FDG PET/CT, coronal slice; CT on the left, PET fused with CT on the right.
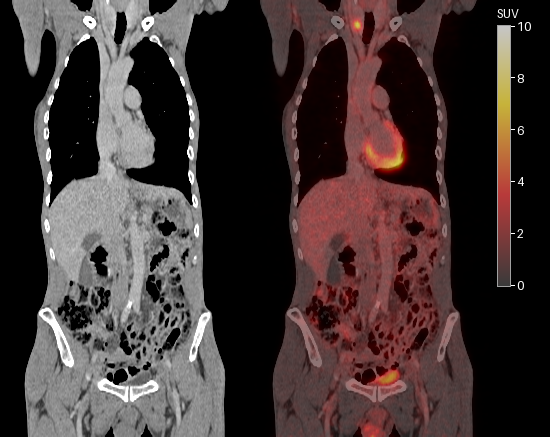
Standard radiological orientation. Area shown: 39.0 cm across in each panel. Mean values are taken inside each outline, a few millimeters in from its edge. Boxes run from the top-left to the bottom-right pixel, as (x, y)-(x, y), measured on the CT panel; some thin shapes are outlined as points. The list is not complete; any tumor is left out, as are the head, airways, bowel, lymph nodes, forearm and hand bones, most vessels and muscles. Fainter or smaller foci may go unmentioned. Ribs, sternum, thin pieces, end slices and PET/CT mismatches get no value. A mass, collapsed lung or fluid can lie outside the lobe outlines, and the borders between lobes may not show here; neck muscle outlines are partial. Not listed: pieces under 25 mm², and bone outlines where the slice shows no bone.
The plane lies in the middle of the trunk.
Gallbladder (82, 233)-(96, 248) and (80, 264)-(88, 278): SUVmean 0.9, below the liver. Liver, (49, 176)-(130, 280) and (135, 182)-(180, 196), SUVmean 2.0. Left lower lobe, (127, 129)-(191, 202), SUVmean 0.4, well below the liver. Right lower lobe (49, 131)-(98, 202): SUVmean 0.4, well below the liver. Right middle lobe, (48, 109)-(98, 140), SUVmean 0.4, well below the liver. Left upper lobe (129, 38)-(189, 143): SUVmean 0.4, well below the liver. Right upper lobe, (49, 38)-(98, 117), SUVmean 0.4, well below the liver. The pancreas is at (143, 206)-(151, 222). Stomach, (136, 189)-(187, 222), SUVmean 1.6, below the liver. Left thyroid lobe (125, 0)-(134, 27): SUVmean 1.3, below the liver. Right thyroid lobe, (104, 0)-(115, 35), SUVmean 1.4 outside the focus, below the liver. The myocardium is at outline (141, 128) (148, 129) (155, 137) (155, 158) (150, 166) (134, 168) (133, 166) (127, 166) (123, 162) (121, 150) (123, 148) (126, 157) (138, 163) (148, 158) (150, 141) (148, 135), SUVmean 5.0, well above the liver. Left atrium: (121, 124)-(139, 145). Right atrium, (95, 113)-(117, 153), SUVmean 1.4, below the liver. The left ventricle is at (123, 129)-(149, 162), SUVmean 2.3, above the liver. Aorta (105, 58)-(133, 125) and (129, 216)-(144, 299): SUVmean 1.5, below the liver. Left common iliac artery: (132, 298)-(139, 312). Left external iliac or femoral artery at (164, 358)-(170, 367). Left femoral artery at (173, 388)-(177, 397). Right common iliac artery: (120, 300)-(131, 322). The right external iliac or femoral artery is at (91, 353)-(97, 361). Left external iliac or femoral vein at (159, 364)-(169, 391). The right external iliac or femoral vein is at (92, 362)-(98, 376). Inferior vena cava (102, 212)-(124, 260) and (99, 154)-(116, 188): SUVmean 1.6, below the liver. Portal and splenic vein: (143, 214)-(145, 220). Pulmonary artery (122, 86)-(140, 108): SUVmean 1.5, below the liver. Left gluteus medius at (207, 343)-(216, 365). Right gluteus medius, (26, 334)-(45, 387), SUVmean 0.5. Left gluteus minimus at (200, 326)-(208, 365). Right gluteus minimus (44, 323)-(55, 370): SUVmean 0.6. Left iliopsoas (171, 328)-(195, 398): SUVmean 0.6. Right iliopsoas, (63, 328)-(89, 372) and (59, 383)-(79, 406), SUVmean 0.8. The left ilium is at outline (205, 311) (209, 313) (208, 320) (204, 324) (194, 359) (190, 361) (188, 354) (195, 337) (195, 330) (199, 317), SUVmean 1.0. Left pubic bone, (129, 381)-(158, 400), SUVmean 1.6. Right ilium, outline (42, 308) (51, 309) (53, 318) (69, 347) (69, 352) (72, 356) (72, 367) (65, 365) (61, 359) (56, 334) (51, 324) (43, 320) (38, 314) (38, 311), SUVmean 1.0. Right pubic bone (97, 379)-(126, 402): SUVmean 1.5. The left clavicle is at (142, 17)-(153, 31), SUVmean 0.6. The right clavicle is at (84, 15)-(95, 29), SUVmean 0.3. Right ribs at (77, 34)-(88, 44) and (65, 56)-(67, 67) and (54, 79)-(58, 87) and (48, 96)-(53, 104) and (44, 111)-(48, 123) and (44, 128)-(48, 138) and (46, 148)-(50, 160) and (47, 171)-(51, 183) and (46, 193)-(49, 205) and (44, 219)-(48, 230) and (50, 248)-(53, 258). The left ribs are at (149, 36)-(161, 46) and (169, 58)-(173, 67) and (179, 77)-(183, 85) and (186, 96)-(191, 104) and (188, 111)-(192, 121) and (188, 128)-(192, 138) and (187, 146)-(192, 158) and (188, 171)-(192, 183) and (192, 195)-(196, 205) and (195, 223)-(197, 235).
Focal uptake at the edge of the right thyroid lobe, at (104, 19)-(113, 31): peak SUV 7.9 in this picture.
There is increased uptake at (130, 371)-(149, 383) (peak SUV 6.2 in this picture).